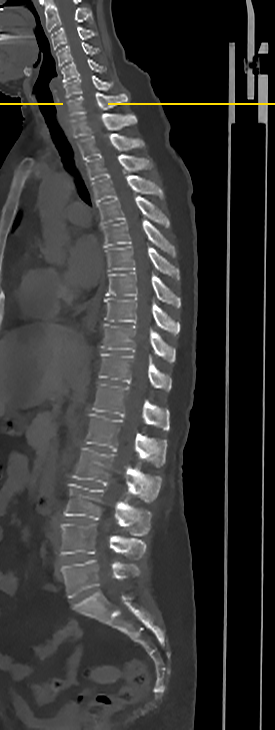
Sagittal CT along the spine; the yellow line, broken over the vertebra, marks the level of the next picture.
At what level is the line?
The line runs through the body of C7.
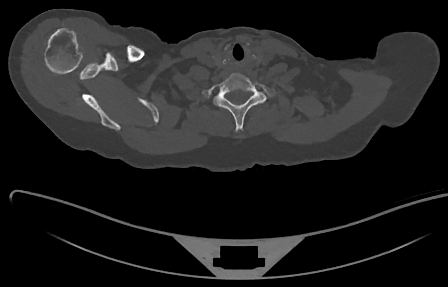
Axial CT, bone window.
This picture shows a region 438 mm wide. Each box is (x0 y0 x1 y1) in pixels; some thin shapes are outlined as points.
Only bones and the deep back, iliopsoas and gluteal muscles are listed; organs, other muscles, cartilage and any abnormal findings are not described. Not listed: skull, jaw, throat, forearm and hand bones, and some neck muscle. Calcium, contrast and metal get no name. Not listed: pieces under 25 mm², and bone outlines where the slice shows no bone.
Anatomy:
- C7 vertebra: outline 231,74 242,74 251,82 276,91 265,101 252,105 243,116 242,129 237,130 231,111 214,104 214,97 220,92 217,85 and (203 85 214 98)
- Right clavicle: (127 45 145 60)
- Right humerus: (44 27 83 75)
- Right scapula: (76 45 118 81) and outline 84,93 94,96 102,109 116,124 120,125 122,130 107,127 98,111 83,100 81,96
- Left deep back muscles: (246 108 276 133)
- Right deep back muscles: (201 109 231 133)